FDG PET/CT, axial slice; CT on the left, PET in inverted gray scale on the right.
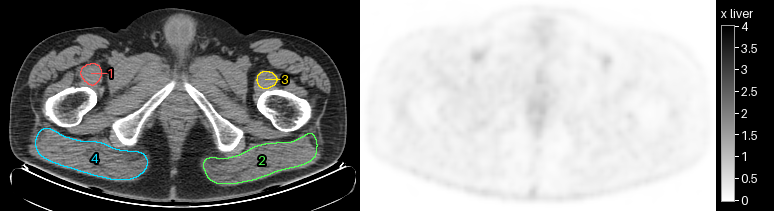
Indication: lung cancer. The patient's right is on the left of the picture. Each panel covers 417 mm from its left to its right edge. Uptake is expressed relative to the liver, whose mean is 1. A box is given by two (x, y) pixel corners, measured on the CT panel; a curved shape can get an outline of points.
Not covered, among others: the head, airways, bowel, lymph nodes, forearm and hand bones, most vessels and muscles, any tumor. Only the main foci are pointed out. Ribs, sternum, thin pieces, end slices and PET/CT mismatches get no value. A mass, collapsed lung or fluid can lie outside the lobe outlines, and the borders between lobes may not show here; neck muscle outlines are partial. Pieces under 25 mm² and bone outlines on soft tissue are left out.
The slice passes through the pelvis.
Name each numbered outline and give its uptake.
1: right iliopsoas, mean uptake 0.3 times the liver's
2: left gluteus maximus, mean uptake 0.2 times the liver's
3: left iliopsoas, mean uptake 0.3 times the liver's
4: right gluteus maximus, mean uptake 0.2 times the liver's
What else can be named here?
Left inferior pubic (ischiopubic) ramus and ischium: outline (184, 81) (201, 93) (218, 115) (242, 132) (238, 143) (231, 150) (223, 151) (218, 148) (212, 124) (184, 88); mean uptake 0.3 times the liver's
Right ischium and pubic bone: outline (172, 81) (172, 89) (141, 124) (135, 142) (130, 145) (123, 144) (116, 135) (113, 124) (136, 112); mean uptake 0.3 times the liver's
Left femur: (257, 90)-(310, 131); mean uptake 0.1 times the liver's
Right femur: (45, 86)-(96, 127); mean uptake 0.2 times the liver's